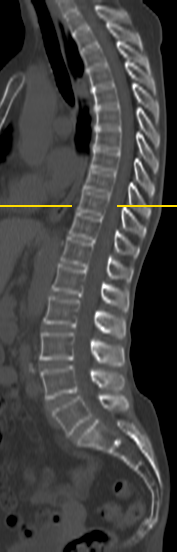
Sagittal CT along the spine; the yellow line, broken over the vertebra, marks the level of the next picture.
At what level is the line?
The line runs through the body of T10.
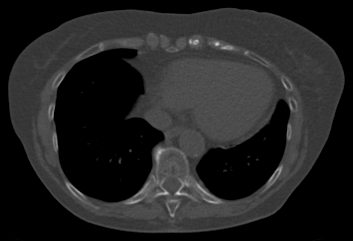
CT, axial slice, bone window.
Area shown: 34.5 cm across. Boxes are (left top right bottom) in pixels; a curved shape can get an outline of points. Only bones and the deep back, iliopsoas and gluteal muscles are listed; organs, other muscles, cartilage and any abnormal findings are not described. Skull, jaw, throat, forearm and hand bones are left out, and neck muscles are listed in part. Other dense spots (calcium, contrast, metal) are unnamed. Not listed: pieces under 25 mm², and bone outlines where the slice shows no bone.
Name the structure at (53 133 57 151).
Right 8th rib.
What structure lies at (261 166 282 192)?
Left 9th rib.
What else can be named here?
Part of T9: (166 198 180 216)
Left deep back muscles: (176 201 223 219)
Left 10th rib: (190 178 222 203)
Right 5th rib: (76 44 100 60)
Right 9th rib: (66 183 99 208)
Right 6th rib: (52 72 65 88)
Left 5th rib: (249 53 269 66)
Right deep back muscles: (126 201 166 219)
Right 10th rib: (126 177 153 203)
T10 vertebra: (146 148 199 202)
Left 8th rib: (287 124 291 140)
Left 6th rib: (281 76 292 91)
Left 7th rib: (289 98 297 111)
Right 7th rib: (49 104 54 120)